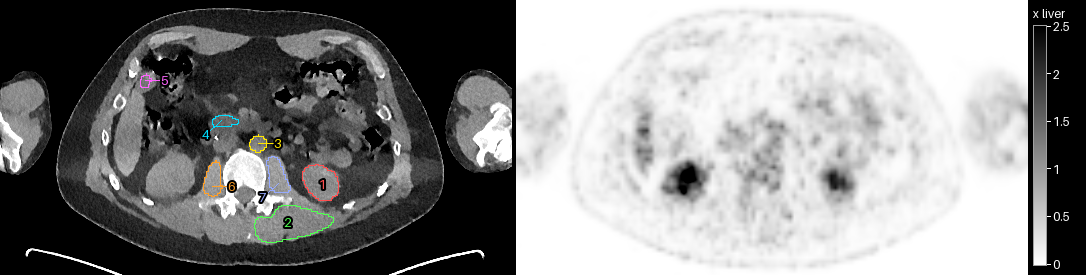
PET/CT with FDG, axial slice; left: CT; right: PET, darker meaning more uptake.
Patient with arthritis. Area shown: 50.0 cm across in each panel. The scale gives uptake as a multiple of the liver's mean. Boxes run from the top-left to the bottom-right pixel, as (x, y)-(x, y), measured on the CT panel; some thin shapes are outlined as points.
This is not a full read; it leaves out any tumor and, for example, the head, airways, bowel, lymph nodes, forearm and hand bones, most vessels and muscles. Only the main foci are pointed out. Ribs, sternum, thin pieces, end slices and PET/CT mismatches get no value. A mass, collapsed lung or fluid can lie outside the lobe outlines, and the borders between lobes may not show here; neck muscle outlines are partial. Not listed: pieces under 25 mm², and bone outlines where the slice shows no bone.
The slice passes through the abdomen.
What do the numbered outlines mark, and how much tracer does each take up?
1: left kidney, mean uptake 1.6 times the liver's
2: left deep back muscles, mean uptake 0.2 times the liver's
3: aorta, mean uptake 0.9 times the liver's
4: pancreas
5: gallbladder
6: right psoas, mean uptake 0.2 times the liver's
7: left psoas, mean uptake 0.2 times the liver's
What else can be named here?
Right kidney: (146, 154)-(194, 195); mean uptake 1.8 times the liver's
Liver: (113, 90)-(143, 175); here 0.9 times the whole liver's mean
Inferior vena cava: (215, 134)-(235, 150); mean uptake 0.7 times the liver's
Right deep back muscles: (160, 209)-(243, 242); mean uptake 0.2 times the liver's
Left humerus: (474, 105)-(511, 164); mean uptake 0.2 times the liver's
Right humerus: (0, 113)-(22, 170); mean uptake 0.1 times the liver's
Vertebra: outline (239, 150) (260, 159) (264, 168) (263, 192) (267, 196) (291, 197) (292, 200) (287, 204) (279, 201) (265, 212) (253, 201) (256, 191) (241, 184) (232, 191) (237, 203) (225, 216) (215, 204) (201, 209) (198, 206) (201, 202) (226, 195) (224, 167); mean uptake 0.8 times the liver's
Right ribs: (114, 94)-(125, 107) and (103, 129)-(108, 144) and (109, 174)-(119, 188) and (143, 199)-(153, 204)
Left ribs: (377, 106)-(390, 119) and (394, 142)-(399, 155) and (378, 182)-(387, 195) and (343, 202)-(354, 207)
Increased uptake in or close to the left kidney lies at (313, 174)-(327, 188); peak uptake 2.3 times the liver's mean. On PET there is increased uptake at (161, 164)-(181, 194), in or next to the right kidney (peak over 2.5 x liver, where the scale ends).